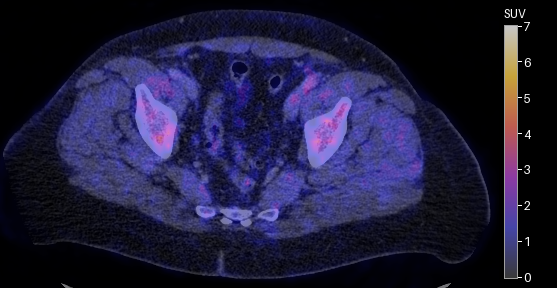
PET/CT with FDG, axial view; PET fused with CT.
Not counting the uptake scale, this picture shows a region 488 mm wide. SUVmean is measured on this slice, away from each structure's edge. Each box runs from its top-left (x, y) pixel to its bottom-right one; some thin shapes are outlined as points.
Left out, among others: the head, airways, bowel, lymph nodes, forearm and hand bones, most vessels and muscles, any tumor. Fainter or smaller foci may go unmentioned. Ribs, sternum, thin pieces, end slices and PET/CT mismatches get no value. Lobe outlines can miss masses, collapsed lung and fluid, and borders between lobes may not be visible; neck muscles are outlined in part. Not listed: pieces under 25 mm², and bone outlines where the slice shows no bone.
The slice passes through the pelvis.
Left external iliac artery at (301, 76) to (317, 89). Right external iliac artery at (169, 68) to (180, 78). Left external iliac vein, (284, 88) to (303, 118), SUVmean 1.9. The right external iliac vein is at (180, 76) to (197, 98), SUVmean 1.3. Left gluteus maximus, (277, 174) to (416, 235), SUVmean 0.9. The right gluteus maximus is at (66, 150) to (196, 229), SUVmean 0.7. Left gluteus medius, (329, 105) to (416, 179), SUVmean 1.3. Right gluteus medius (64, 90) to (122, 155): SUVmean 1.0. Left gluteus minimus, (337, 100) to (373, 159), SUVmean 1.2. Right gluteus minimus, (111, 85) to (146, 149), SUVmean 0.8. Left iliopsoas, (301, 73) to (371, 116), SUVmean 1.3. The right iliopsoas is at (123, 60) to (182, 109), SUVmean 1.5. Left ilium, (305, 96) to (350, 166), SUVmean 2.2. Right ilium, (135, 84) to (175, 158), SUVmean 2.1. The sacrum is at (219, 208) to (251, 226) and (258, 210) to (278, 220) and (196, 207) to (214, 217), SUVmean 1.2.